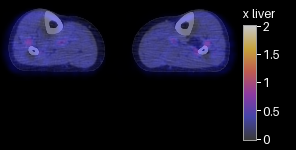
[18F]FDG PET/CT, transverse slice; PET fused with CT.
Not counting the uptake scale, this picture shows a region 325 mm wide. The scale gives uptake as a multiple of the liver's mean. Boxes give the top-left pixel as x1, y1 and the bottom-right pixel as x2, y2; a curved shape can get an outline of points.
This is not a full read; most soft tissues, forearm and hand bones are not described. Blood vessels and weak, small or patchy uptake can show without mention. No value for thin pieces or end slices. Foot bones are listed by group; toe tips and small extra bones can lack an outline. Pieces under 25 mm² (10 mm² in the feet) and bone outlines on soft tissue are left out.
Lower legs.
On this slice:
Left fibula: x1=198 y1=46 x2=207 y2=54
Right fibula: x1=28 y1=46 x2=37 y2=55
Left tibia: x1=175 y1=12 x2=193 y2=35; mean uptake 0.2 times the liver's
Right tibia: x1=44 y1=11 x2=62 y2=33; mean uptake 0.2 times the liver's